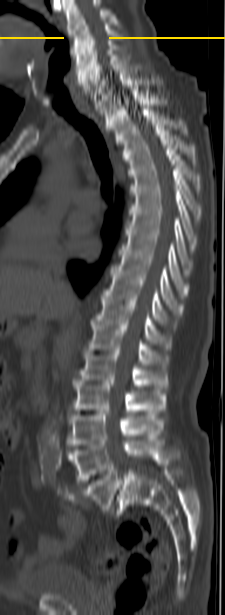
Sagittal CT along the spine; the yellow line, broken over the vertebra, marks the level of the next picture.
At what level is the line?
The line runs through the body of C3.
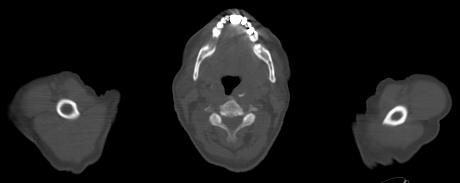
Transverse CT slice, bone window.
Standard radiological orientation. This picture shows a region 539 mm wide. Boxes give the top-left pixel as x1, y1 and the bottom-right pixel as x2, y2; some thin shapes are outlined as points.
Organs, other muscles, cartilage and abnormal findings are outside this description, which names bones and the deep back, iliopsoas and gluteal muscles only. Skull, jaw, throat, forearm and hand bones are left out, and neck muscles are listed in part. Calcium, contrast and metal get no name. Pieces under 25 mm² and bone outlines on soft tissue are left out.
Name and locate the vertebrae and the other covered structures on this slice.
On this slice:
- C3: x1=220 y1=100 x2=242 y2=116 and outline 253,116 253,121 250,124 236,131 234,135 236,139 234,141 227,140 227,131 216,124 220,121 228,130 233,131 244,119 and x1=249 y1=105 x2=256 y2=110 and x1=205 y1=107 x2=210 y2=110
- Part of C4: x1=209 y1=113 x2=220 y2=124 and x1=244 y1=113 x2=252 y2=118
- Left humerus: x1=382 y1=105 x2=407 y2=126
- Right humerus: x1=56 y1=99 x2=79 y2=119